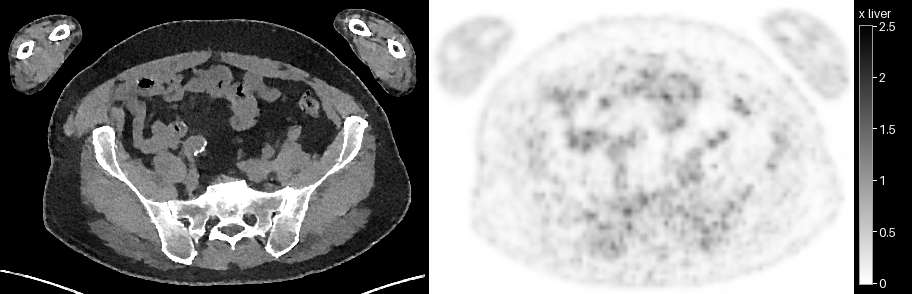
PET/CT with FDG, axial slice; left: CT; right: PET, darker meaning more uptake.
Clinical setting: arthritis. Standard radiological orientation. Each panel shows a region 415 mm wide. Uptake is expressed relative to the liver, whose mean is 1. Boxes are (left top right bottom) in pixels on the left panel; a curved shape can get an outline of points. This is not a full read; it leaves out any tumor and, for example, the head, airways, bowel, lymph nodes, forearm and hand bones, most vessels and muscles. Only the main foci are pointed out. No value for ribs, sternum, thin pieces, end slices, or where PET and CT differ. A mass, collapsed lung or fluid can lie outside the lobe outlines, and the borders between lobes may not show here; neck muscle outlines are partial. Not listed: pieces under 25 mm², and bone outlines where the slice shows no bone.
The slice passes through the pelvis.
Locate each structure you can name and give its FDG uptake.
Outlined structures:
Left iliac artery: (288 127 300 139)
Right iliac artery: (184 135 206 160); mean uptake 0.7 times the liver's
Left iliac vein: (239 160 270 180); mean uptake 0.7 times the liver's
Right iliac vein: (185 167 198 188)
Left deep back muscles: (238 240 266 265); mean uptake 0.2 times the liver's
Right deep back muscles: (198 241 227 267); mean uptake 0.2 times the liver's
Left gluteus maximus: outline 353,211 364,214 363,223 357,230 327,250 299,256 298,252 310,238 334,228; mean uptake 0.2 times the liver's
Right gluteus maximus: outline 91,220 104,221 127,237 146,244 163,258 163,267 155,267 111,247 91,230; mean uptake 0.2 times the liver's
Left gluteus medius: (304 143 374 231); mean uptake 0.2 times the liver's
Right gluteus medius: (81 160 157 240); mean uptake 0.2 times the liver's
Left iliopsoas: (271 129 343 185); mean uptake 0.2 times the liver's
Right iliopsoas: (116 144 186 199); mean uptake 0.2 times the liver's
Left ilium: outline 346,113 359,114 367,122 360,134 356,155 313,189 299,226 298,242 274,256 265,248 275,220 285,208 288,188 304,188 337,161 345,141 343,120; mean uptake 0.6 times the liver's
Right ilium: outline 103,123 112,123 115,128 113,147 122,172 146,197 167,202 170,215 195,245 195,258 190,264 174,261 165,254 156,225 142,200 129,185 100,164 93,131; mean uptake 0.6 times the liver's
Sacrum: (168 180 287 251); mean uptake 0.6 times the liver's